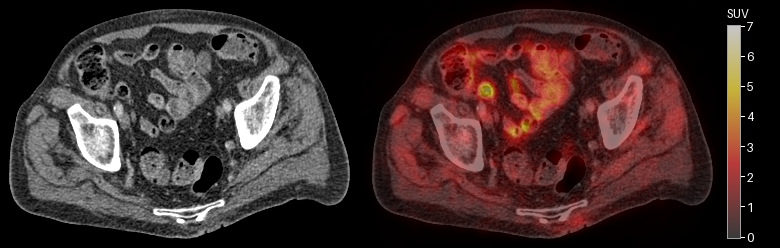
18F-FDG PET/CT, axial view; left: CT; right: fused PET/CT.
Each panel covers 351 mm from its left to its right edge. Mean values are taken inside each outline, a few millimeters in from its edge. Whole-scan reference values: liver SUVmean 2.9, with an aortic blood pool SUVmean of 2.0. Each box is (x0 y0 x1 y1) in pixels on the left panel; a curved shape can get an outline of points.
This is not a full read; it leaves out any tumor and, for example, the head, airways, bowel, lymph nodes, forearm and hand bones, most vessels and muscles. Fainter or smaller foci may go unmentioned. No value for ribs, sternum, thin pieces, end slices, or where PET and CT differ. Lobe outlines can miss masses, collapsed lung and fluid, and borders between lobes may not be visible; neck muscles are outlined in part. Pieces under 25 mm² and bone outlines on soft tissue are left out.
The slice passes through the pelvis.
Left external iliac artery: (223 98 231 111). The right external iliac artery is at (113 101 121 115). Left external iliac vein at (216 105 225 117). Right external iliac vein at (119 112 129 128). The left gluteus maximus is at outline 318,147 326,156 326,172 322,178 290,181 245,205 233,203 233,195 239,189 279,162 298,158, SUVmean about 1.0. Right gluteus maximus (32 178 154 218): SUVmean about 0.8. Left gluteus medius, (267 90 318 160), SUVmean about 1.5. The right gluteus medius is at (27 129 77 185), SUVmean about 1.5. Left gluteus minimus, outline 290,81 300,85 294,117 274,138 267,140 283,109, SUVmean about 1.3. Right gluteus minimus, outline 47,119 55,122 61,137 83,156 88,166 73,163 47,143 42,129, SUVmean about 1.2. The left iliopsoas is at outline 275,59 285,62 285,71 267,75 257,91 249,97 239,94 239,82 265,69, SUVmean about 1.5. The right iliopsoas is at (53 92 111 118), SUVmean about 1.4. The left ilium is at (235 76 278 149), SUVmean about 1.2. Right ilium (67 105 120 171): SUVmean about 1.2. The sacrum is at outline 219,199 222,199 222,205 210,208 200,220 196,220 196,216 192,215 182,217 183,221 178,221 175,215 159,215 153,211 194,209.
Further areas of uptake in the abdomen or pelvis: (118 85 129 95); peak SUV 5.9 in this picture.